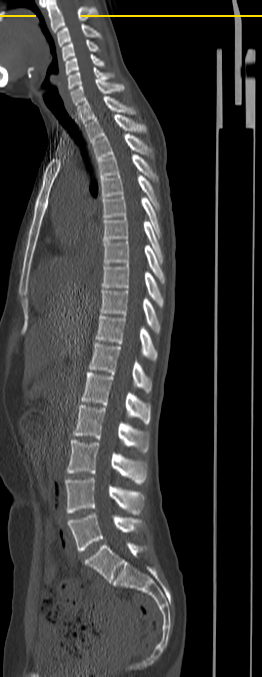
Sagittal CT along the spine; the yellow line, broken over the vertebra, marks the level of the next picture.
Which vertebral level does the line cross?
The line runs through the body of C2.
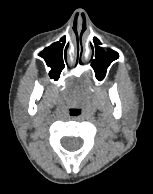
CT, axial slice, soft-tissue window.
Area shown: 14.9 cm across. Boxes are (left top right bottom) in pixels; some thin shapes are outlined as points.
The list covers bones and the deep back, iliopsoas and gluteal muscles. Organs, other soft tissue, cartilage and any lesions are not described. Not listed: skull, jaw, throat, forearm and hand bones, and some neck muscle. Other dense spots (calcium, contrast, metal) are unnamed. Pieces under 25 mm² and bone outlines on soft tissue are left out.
| Structure | Location |
|---|---|
| C2 vertebra | (50 122 96 173) |